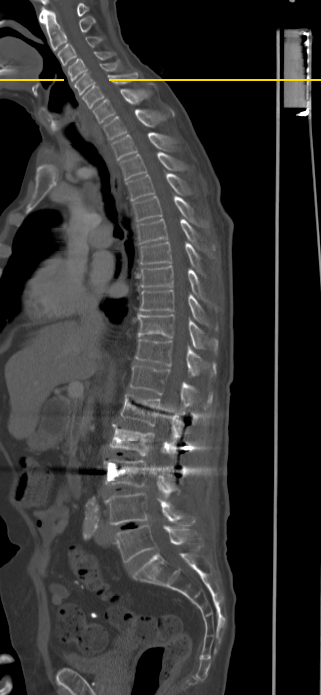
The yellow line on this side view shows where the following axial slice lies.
The line runs through the body of C5.
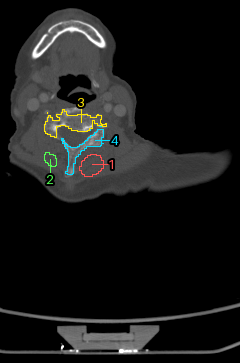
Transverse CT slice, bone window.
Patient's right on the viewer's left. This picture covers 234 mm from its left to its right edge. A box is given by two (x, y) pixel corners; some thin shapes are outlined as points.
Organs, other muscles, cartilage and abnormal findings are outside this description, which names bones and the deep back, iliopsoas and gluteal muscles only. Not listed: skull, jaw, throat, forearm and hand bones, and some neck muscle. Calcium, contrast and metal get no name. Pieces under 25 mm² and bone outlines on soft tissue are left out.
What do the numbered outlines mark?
1: left deep back muscles (part)
2: right deep back muscles (part)
3: C5 vertebra
4: C6 vertebra